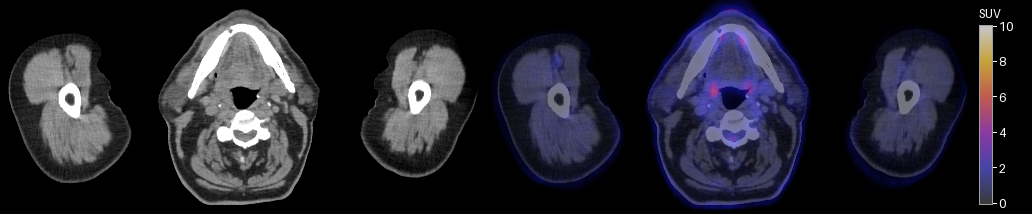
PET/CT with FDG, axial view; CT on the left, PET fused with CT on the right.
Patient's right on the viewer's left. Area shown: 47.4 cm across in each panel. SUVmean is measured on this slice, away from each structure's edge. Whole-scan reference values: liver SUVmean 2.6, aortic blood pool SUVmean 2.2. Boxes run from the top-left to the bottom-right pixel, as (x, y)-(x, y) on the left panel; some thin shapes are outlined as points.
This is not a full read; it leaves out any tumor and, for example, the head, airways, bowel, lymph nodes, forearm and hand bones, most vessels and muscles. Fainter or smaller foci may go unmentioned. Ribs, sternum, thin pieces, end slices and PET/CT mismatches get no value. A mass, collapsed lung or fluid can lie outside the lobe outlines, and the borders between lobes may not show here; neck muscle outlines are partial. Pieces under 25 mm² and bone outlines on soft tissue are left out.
Level of the upper cervical spine.
Left humerus (409, 80)-(430, 113): SUVmean 0.3. Right humerus (59, 83)-(80, 117): SUVmean 0.3. The cervical vertebrae (parts of two levels) are at (236, 110)-(252, 119) and (217, 119)-(269, 147).
There is a focus of increased uptake at the level of the upper neck, right of the midline, in front of the spine (peak SUV 5.1 in this picture), at (221, 85)-(229, 95).